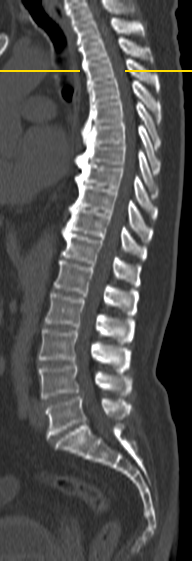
The yellow line on this side view shows where the following axial slice lies.
Level: T4.
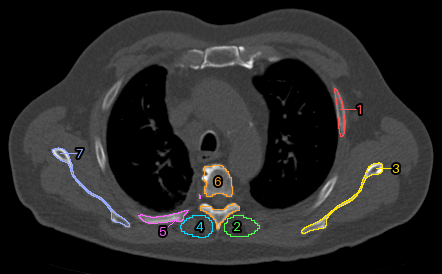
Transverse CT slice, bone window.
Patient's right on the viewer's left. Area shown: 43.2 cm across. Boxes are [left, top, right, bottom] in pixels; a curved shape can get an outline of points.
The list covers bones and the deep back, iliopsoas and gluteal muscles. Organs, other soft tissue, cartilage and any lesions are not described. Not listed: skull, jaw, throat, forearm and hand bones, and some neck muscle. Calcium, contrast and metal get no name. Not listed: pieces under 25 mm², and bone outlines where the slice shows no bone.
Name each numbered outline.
1: left 3rd rib
2: left deep back muscles
3: left scapula
4: right deep back muscles
5: right 5th rib
6: T4 vertebra
7: right scapula
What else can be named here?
Left 4th rib: [311, 177, 336, 207]
Right 3rd rib: [103, 80, 120, 111]
Right 4th rib: [96, 139, 105, 169]
Sternum: [199, 45, 249, 67]